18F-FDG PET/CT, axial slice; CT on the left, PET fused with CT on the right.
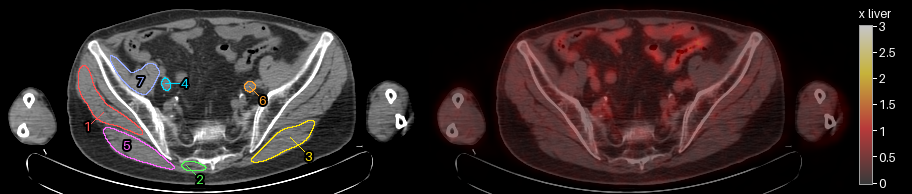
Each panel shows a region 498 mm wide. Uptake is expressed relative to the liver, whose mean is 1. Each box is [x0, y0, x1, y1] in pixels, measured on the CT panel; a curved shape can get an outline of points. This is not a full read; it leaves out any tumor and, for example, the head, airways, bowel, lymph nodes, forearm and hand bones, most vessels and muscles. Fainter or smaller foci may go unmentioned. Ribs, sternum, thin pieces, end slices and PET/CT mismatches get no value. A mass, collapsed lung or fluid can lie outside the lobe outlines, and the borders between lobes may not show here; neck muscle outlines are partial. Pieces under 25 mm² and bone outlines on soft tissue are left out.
Pelvis.
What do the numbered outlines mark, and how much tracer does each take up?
1: right gluteus medius, mean uptake 0.3 times the liver's
2: right deep back muscles
3: left gluteus maximus, mean uptake 0.2 times the liver's
4: right iliac vein
5: right gluteus maximus, mean uptake 0.2 times the liver's
6: left iliac vein
7: right iliopsoas, mean uptake 0.4 times the liver's
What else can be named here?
Left iliac artery: [254, 80, 260, 85]
Right iliac artery: [159, 69, 164, 76]
Left deep back muscles: [221, 160, 233, 167]
Left gluteus medius: outline 337,55 342,59 344,76 328,105 317,113 278,125 294,108 324,85; mean uptake 0.3 times the liver's
Left gluteus minimus: outline 330,45 333,47 333,55 324,80 309,97 288,108 289,103 315,76; mean uptake 0.4 times the liver's
Right gluteus minimus: outline 89,57 94,60 105,84 129,114 114,106 101,92 88,66
Left iliopsoas: [258, 41, 316, 88]; mean uptake 0.3 times the liver's
Left ilium: outline 325,32 331,34 332,40 315,75 282,110 259,145 250,151 259,107 271,91 288,82 302,69; mean uptake 0.3 times the liver's
Right ilium: outline 94,40 121,81 130,90 145,98 155,111 164,144 163,154 133,113 110,90 88,48 88,44; mean uptake 0.4 times the liver's
Sacrum: outline 257,107 250,145 240,155 230,155 217,161 212,169 208,163 194,158 180,161 173,153 165,150 157,112 168,119 178,142 190,145 197,130 217,125 223,127 224,137 229,142 233,141 242,132 244,115; mean uptake 0.3 times the liver's